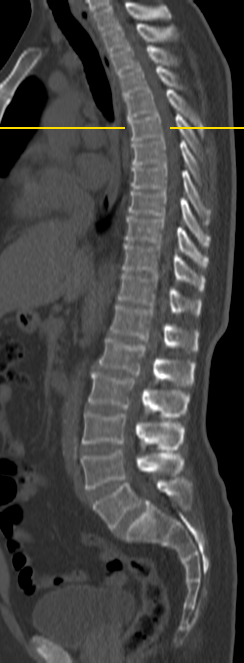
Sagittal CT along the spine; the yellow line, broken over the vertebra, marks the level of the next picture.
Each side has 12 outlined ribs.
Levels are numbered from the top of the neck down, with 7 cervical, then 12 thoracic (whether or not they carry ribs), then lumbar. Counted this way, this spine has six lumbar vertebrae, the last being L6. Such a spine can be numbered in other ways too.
The line crosses the T6 vertebral body.
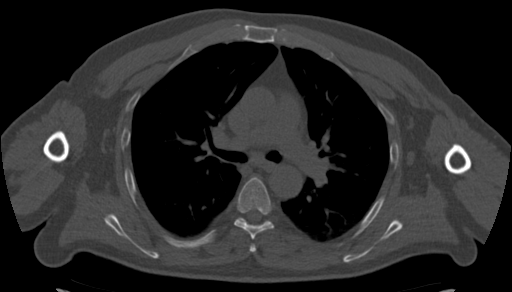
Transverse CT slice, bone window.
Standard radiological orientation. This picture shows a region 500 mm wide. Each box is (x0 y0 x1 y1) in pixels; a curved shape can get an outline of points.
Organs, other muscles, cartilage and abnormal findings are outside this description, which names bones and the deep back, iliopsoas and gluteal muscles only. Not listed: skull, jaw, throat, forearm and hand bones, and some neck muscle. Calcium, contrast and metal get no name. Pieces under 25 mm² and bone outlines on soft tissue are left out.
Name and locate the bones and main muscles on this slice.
Anatomy:
Part of T5: (251 243 254 251)
T6 vertebra: (238 177 270 214) and (234 219 273 238)
Left 3rd rib: (338 63 351 74)
Left 4th rib: (378 103 393 124)
Left 5th rib: (391 143 397 168)
Left 6th rib: (352 197 382 238)
Right 3rd rib: (167 46 194 70)
Right 4th rib: (126 94 139 111)
Right 5th rib: (121 129 130 150)
Right 6th rib: (124 169 137 207)
Right 7th rib: (166 231 215 245)
Sternum: (241 25 278 42)
Left humerus: (444 144 470 174)
Right humerus: (43 130 68 162)
Left scapula: outline 395,219 401,223 401,227 380,240 377,248 372,248 353,260 344,260 348,254 356,255 367,250 371,242 377,241
Right scapula: outline 108,214 113,214 116,217 125,233 137,245 145,250 156,252 157,256 152,257 146,254 119,235 106,223 105,217
Left deep back muscles: (258 232 293 259)
Right deep back muscles: (212 229 247 254)